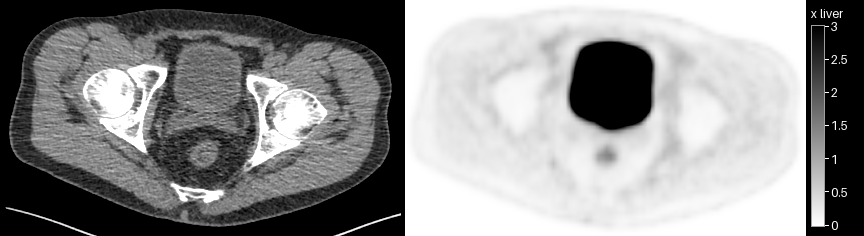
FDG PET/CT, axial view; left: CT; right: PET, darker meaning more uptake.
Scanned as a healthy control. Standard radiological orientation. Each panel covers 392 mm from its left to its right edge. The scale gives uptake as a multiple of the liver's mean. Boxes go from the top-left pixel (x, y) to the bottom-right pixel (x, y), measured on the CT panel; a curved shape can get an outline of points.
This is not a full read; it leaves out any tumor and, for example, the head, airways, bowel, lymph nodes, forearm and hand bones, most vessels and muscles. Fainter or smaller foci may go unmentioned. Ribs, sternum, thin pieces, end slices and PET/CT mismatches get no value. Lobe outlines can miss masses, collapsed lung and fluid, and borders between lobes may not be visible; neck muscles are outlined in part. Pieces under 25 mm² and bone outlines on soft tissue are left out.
Pelvic level.
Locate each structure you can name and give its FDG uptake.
Urinary bladder (174, 44) to (240, 111): peak over 3 x liver, where the scale ends. The left femoral artery is at (275, 51) to (287, 63). Right external iliac or femoral artery at (134, 38) to (143, 47). Left external iliac or femoral vein: (261, 56) to (276, 70). The right external iliac or femoral vein is at (143, 42) to (154, 57). Left gluteus maximus outline (351, 142) (364, 142) (367, 149) (364, 157) (347, 174) (297, 191) (272, 195) (247, 206) (223, 206) (224, 199) (244, 182) (279, 172) (303, 159): mean uptake 0.3 times the liver's. Right gluteus maximus outline (40, 105) (58, 127) (106, 145) (165, 185) (170, 192) (170, 203) (157, 206) (85, 167) (40, 149) (35, 141): mean uptake 0.3 times the liver's. The left gluteus medius is at (332, 128) to (354, 146). Right gluteus medius (35, 51) to (76, 129): mean uptake 0.3 times the liver's. The left gluteus minimus is at (335, 110) to (340, 123). Right gluteus minimus at outline (67, 70) (70, 70) (68, 83) (74, 98) (90, 113) (93, 121) (86, 120) (64, 94) (63, 79). Left iliopsoas, (274, 53) to (316, 83), mean uptake 0.4 times the liver's. Right iliopsoas (97, 31) to (137, 61): mean uptake 0.3 times the liver's. Left hip bone around the acetabulum (248, 75) to (299, 167): mean uptake 0.6 times the liver's. Right hip bone around the acetabulum, outline (143, 64) (165, 68) (165, 78) (153, 91) (143, 115) (145, 152) (118, 137) (100, 121) (101, 115) (116, 115) (125, 110) (132, 98) (131, 104) (137, 103) (140, 91) (134, 79) (129, 80) (126, 75) (129, 75) (129, 68), mean uptake 0.4 times the liver's. Sacrum at (172, 185) to (222, 201). Left femur (273, 89) to (327, 139): mean uptake 0.1 times the liver's. The right femur is at (83, 69) to (134, 117), mean uptake 0.1 times the liver's.
Increased uptake in or close to the urinary bladder lies at (164, 41) to (247, 129); peak over 3 x liver, where the scale ends. The bladder's uptake reaches beyond its CT outline.